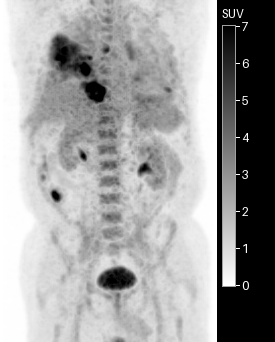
MIP of an FDG PET scan, anterior view, shoulders to thighs, in inverted gray scale.
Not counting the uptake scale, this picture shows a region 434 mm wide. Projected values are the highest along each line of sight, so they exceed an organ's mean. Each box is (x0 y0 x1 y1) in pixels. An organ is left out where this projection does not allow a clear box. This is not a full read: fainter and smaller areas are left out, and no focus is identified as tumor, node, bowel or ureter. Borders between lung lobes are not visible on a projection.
From top to bottom:
- Liver: (28 77 137 144); projected value about SUV 2.9
- Spleen: (129 94 184 134); projected value about SUV 2.9
- Right kidney: (54 121 88 171); peak over SUV 7, where the scale ends
- Left kidney: (133 136 169 192); peak SUV 6.9 in this picture
- Urinary bladder: (95 266 137 297); peak over SUV 7, where the scale ends
An area of increased uptake lies in the chest, covering (48 34 108 106); peak over SUV 7, where the scale ends. There is a focus of increased uptake over the spine (peak SUV 5.0 in this picture), at (98 115 110 125). A focus of increased uptake lies over the spine, at (102 161 117 168); peak SUV 5.0 in this picture. There is a focus of increased uptake over a left rib (peak SUV 4.9 in this picture), at (164 86 171 93). A focus of increased uptake lies over the spine, at (107 128 116 138); peak SUV 4.8 in this picture. A focus of increased uptake lies over the spine, at (97 130 107 138); peak SUV 4.8 in this picture.
Further increased uptake at (50 190 61 203) (peak over SUV 7, where the scale ends) lies outside the named organs, though on this projection it may overlap them.